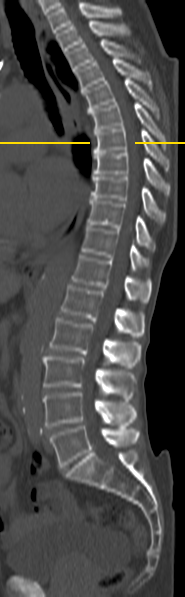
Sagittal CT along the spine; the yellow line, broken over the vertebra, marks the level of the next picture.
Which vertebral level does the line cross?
The slice is at T7.
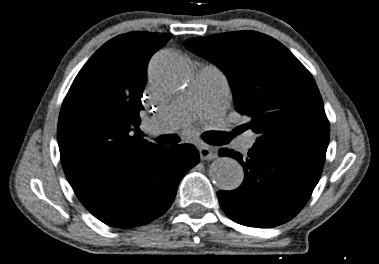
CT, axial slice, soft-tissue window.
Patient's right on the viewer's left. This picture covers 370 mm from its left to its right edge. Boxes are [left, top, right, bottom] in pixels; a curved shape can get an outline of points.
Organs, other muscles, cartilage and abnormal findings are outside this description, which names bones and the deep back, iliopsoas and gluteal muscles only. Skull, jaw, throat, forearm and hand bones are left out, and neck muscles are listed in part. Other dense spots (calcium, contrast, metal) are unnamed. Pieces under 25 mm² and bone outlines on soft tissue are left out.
| Structure | Location |
|---|---|
| part of T6 | [194, 236, 198, 241] |
| T7 | [180, 173, 213, 207] and [173, 215, 216, 231] |
| left rib 4 | [291, 50, 315, 75] |
| left rib 5 | [325, 104, 335, 121] |
| left rib 6 | [327, 142, 335, 161] |
| left rib 7 | [311, 178, 324, 204] |
| left rib 8 | outline 216,206 222,216 234,223 251,228 278,231 267,237 240,232 218,217 215,211 |
| right rib 4 | [57, 59, 85, 104] |
| right rib 5 | [51, 141, 59, 166] |
| right rib 6 | [60, 179, 73, 201] |
| right rib 7 | [83, 215, 116, 237] |
| sternum | [170, 23, 206, 34] |
| left scapula | [331, 153, 355, 180] |
| right scapula | [31, 179, 67, 216] |
| left paraspinal muscles | [202, 225, 238, 241] |
| right paraspinal muscles | [156, 224, 190, 241] |